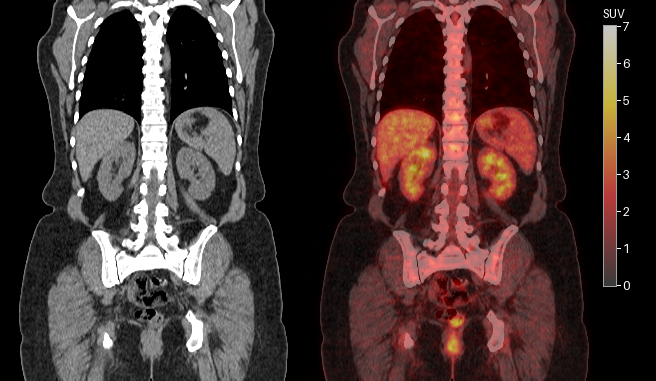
FDG PET/CT, coronal view; CT on the left, PET fused with CT on the right.
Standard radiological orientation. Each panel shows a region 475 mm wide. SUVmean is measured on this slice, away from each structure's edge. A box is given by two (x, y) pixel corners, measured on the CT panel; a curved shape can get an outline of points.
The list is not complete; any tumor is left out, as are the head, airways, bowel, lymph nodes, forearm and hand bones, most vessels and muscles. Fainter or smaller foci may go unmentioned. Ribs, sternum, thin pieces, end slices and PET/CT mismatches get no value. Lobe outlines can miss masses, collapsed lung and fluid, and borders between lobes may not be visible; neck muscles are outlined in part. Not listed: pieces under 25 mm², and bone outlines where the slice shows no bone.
The plane lies in the back part of the trunk.
Anatomy and uptake:
- Left kidney: (176, 148)-(214, 198); SUVmean 3.4, similar to the liver
- Right kidney: (97, 141)-(134, 200); SUVmean 3.4, similar to the liver
- Liver: (76, 109)-(133, 179); SUVmean 3.2
- Left lower lobe: (166, 13)-(231, 121); SUVmean 0.7, well below the liver
- Right lower lobe: (79, 38)-(142, 123); SUVmean 0.6, well below the liver
- Left upper lobe: (176, 8)-(196, 14)
- Right upper lobe: (93, 11)-(140, 46); SUVmean 0.8, well below the liver
- Spleen: (175, 107)-(235, 174); SUVmean 2.4, below the liver
- Stomach: (182, 118)-(191, 125)
- Aorta: (164, 53)-(169, 68)
- Left deep back muscles: (159, 0)-(165, 1)
- Right deep back muscles: (136, 0)-(146, 7)
- Left gluteus maximus: (215, 268)-(252, 380); SUVmean 0.9
- Right gluteus maximus: (49, 265)-(92, 380); SUVmean 0.8
- Left gluteus medius: (202, 233)-(230, 290); SUVmean 1.0
- Right gluteus medius: (78, 236)-(100, 288); SUVmean 1.0
- Left psoas: (168, 169)-(176, 205)
- Right psoas: (131, 165)-(138, 183)
- Left ilium: outline (208, 225) (214, 225) (215, 230) (206, 240) (200, 253) (198, 281) (186, 281) (182, 278) (189, 248) (199, 239) (203, 229); SUVmean 1.9
- Left ischium: (185, 312)-(201, 350); SUVmean 1.3
- Right ilium: (92, 231)-(118, 286); SUVmean 1.7
- Right ischium: (103, 332)-(111, 346)
- Sacrum: (115, 250)-(186, 281); SUVmean 1.6
- Left scapula: outline (233, 0) (239, 0) (232, 13) (232, 20) (234, 24) (234, 48) (241, 75) (240, 82) (236, 78) (236, 62) (232, 46) (232, 21) (230, 15) (221, 7) (223, 4) (227, 6); SUVmean 1.2
- Right scapula: outline (69, 6) (73, 9) (74, 14) (79, 19) (84, 19) (88, 15) (91, 15) (88, 20) (85, 20) (80, 24) (77, 30) (73, 51) (74, 70) (72, 77) (72, 89) (70, 89) (69, 87) (69, 81) (72, 67) (73, 43) (77, 26) (75, 21) (68, 14) (67, 9); SUVmean 1.1
- Vertebrae (parts of 17 levels): (148, 0)-(156, 3) and (133, 0)-(140, 8) and (142, 0)-(171, 14) and (142, 13)-(163, 31) and (144, 32)-(162, 44) and (143, 43)-(160, 57) and (143, 56)-(160, 68) and (143, 69)-(163, 82) and (142, 83)-(163, 95) and (142, 96)-(163, 108) and (142, 111)-(165, 123) and (141, 126)-(166, 140) and (142, 143)-(165, 160) and (143, 163)-(151, 174) and (155, 163)-(165, 175) and (140, 184)-(146, 194) and (159, 184)-(165, 194) and (133, 199)-(146, 215) and (155, 203)-(167, 215) and (130, 216)-(146, 232) and (154, 218)-(172, 234) and (122, 235)-(143, 249) and (157, 236)-(177, 252) and (141, 246)-(158, 252); SUVmean 2.4
- Right ribs: (114, 2)-(129, 7) and (135, 13)-(142, 22) and (95, 19)-(102, 27) and (142, 28)-(144, 35) and (88, 38)-(93, 46) and (82, 56)-(85, 65) and (78, 73)-(83, 82) and (76, 90)-(79, 100) and (74, 113)-(77, 123) and (70, 137)-(74, 145) and (72, 161)-(75, 170) and (78, 188)-(83, 194)
- Left ribs: (171, 0)-(199, 8) and (164, 15)-(168, 22) and (208, 17)-(214, 25) and (216, 34)-(221, 40) and (222, 51)-(226, 59) and (225, 68)-(230, 76) and (229, 86)-(232, 97) and (232, 109)-(236, 119) and (237, 135)-(240, 145) and (236, 161)-(239, 170)
Increased uptake in or close to the left kidney lies at (186, 158)-(190, 162) and (197, 175)-(204, 177); highest among them: peak SUV 5.6 in this picture. Increased uptake in or close to the right kidney lies at (109, 165)-(114, 172) and (119, 150)-(127, 157); brightest of these: peak SUV 6.2 in this picture.
There is increased uptake outside the named organs at (153, 321)-(158, 324) (peak SUV 5.1 in this picture).